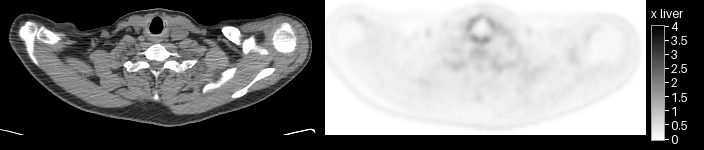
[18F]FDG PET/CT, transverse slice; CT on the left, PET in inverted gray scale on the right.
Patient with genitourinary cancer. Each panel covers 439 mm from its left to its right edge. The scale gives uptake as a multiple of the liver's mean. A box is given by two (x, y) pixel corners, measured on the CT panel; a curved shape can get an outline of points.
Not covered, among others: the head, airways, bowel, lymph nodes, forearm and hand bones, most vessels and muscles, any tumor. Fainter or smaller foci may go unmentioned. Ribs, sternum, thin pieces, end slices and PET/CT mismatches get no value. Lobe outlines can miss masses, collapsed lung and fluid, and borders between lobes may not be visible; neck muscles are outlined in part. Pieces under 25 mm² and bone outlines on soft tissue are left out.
The slice passes through the thoracic inlet.
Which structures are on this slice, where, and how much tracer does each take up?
On this slice:
Left deep back muscles: (160, 73)-(181, 98); mean uptake 0.4 times the liver's
Right deep back muscles: (128, 72)-(150, 94); mean uptake 0.4 times the liver's
Left clavicle: (222, 27)-(242, 43); mean uptake 0.3 times the liver's
Right clavicle: (36, 27)-(62, 43); mean uptake 0.3 times the liver's
Left humerus: (271, 23)-(296, 55); mean uptake 0.1 times the liver's
Left scapula: (242, 36)-(268, 55) and outline (267, 68) (275, 68) (268, 75) (252, 83) (243, 94) (236, 97) (232, 96) (248, 85) (260, 71) and outline (229, 70) (234, 70) (230, 77) (215, 87) (205, 90) (214, 78); mean uptake 0.4 times the liver's
Right scapula: (19, 22)-(37, 63)
Vertebrae (parts of two levels): (141, 44)-(176, 60) and (165, 61)-(183, 71) and (127, 62)-(148, 71) and (151, 71)-(158, 79) and (154, 94)-(157, 98); mean uptake 0.9 times the liver's
Right rib: (124, 61)-(131, 67)
Left rib: (182, 59)-(196, 67)
There is a focus of increased uptake in the lower neck, near the midline (peak uptake 1.6 times the liver's mean), at (147, 37)-(163, 42).